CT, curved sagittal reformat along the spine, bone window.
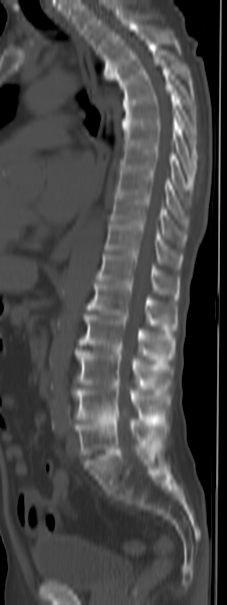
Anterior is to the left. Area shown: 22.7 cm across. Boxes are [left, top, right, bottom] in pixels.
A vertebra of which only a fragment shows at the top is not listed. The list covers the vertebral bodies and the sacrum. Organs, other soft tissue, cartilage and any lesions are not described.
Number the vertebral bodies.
The C7 vertebra is at [57, 0, 80, 14] (cut by the top edge). The T1 vertebra is at [72, 9, 95, 30]. T2: [88, 24, 114, 46]. T3: [103, 40, 129, 66]. T4 at [115, 58, 143, 81]. The T5 vertebra is at [124, 79, 154, 100]. T6: [127, 100, 158, 124]. T7: [126, 125, 159, 146]. T8: [124, 145, 157, 169]. T9 at [118, 175, 152, 195]. T10 at [113, 199, 148, 224]. T11 at [107, 225, 142, 254]. T12: [100, 255, 136, 281]. The L1 vertebra is at [94, 285, 130, 314]. The L2 vertebra is at [82, 315, 125, 349]. L3: [78, 350, 119, 384]. L4: [78, 390, 118, 421]. L5 at [79, 415, 117, 454]. Sacrum and coccyx at [85, 445, 200, 589].